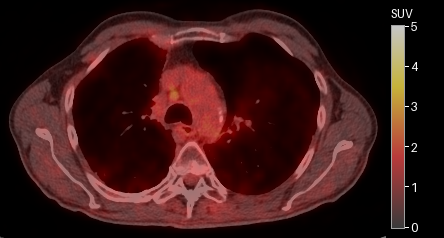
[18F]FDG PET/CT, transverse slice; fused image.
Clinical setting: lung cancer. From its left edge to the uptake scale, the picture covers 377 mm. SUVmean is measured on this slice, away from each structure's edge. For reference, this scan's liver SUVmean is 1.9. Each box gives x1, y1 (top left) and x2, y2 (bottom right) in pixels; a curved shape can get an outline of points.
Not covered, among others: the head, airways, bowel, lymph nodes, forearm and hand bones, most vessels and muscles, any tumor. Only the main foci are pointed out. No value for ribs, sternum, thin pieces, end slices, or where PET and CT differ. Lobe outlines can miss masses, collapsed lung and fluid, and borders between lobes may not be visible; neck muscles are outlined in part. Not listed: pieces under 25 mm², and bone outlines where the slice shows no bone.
The slice passes through the chest.
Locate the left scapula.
Outline 343,140 351,142 351,146 339,151 332,165 320,180 296,196 290,206 284,209 295,194 305,190 328,167 336,145.
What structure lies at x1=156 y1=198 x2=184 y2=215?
Right deep back muscles, SUVmean 1.1.
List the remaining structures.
Right ribs: x1=87 y1=50 x2=107 y2=72 and x1=65 y1=89 x2=73 y2=112 and x1=68 y1=126 x2=76 y2=149 and outline 169,168 174,171 175,179 146,202 108,198 94,188 88,177 92,176 116,192 139,193 161,183
Aorta: x1=182 y1=75 x2=219 y2=135; SUVmean 1.7, similar to the liver
Left deep back muscles: x1=194 y1=199 x2=227 y2=217; SUVmean 1.3
Right scapula: outline 38,128 49,132 55,157 91,193 98,204 97,207 89,205 86,191 55,161 49,142 36,133
Sternum: x1=171 y1=27 x2=224 y2=42
Vertebrae (parts of two levels): x1=173 y1=142 x2=209 y2=174 and outline 179,178 187,190 195,189 200,179 203,179 208,187 224,196 223,202 216,202 203,192 190,195 188,191 187,195 177,192 164,202 157,203 154,199 166,192 and x1=187 y1=196 x2=196 y2=215; SUVmean 1.1
Right upper lobe: x1=73 y1=39 x2=167 y2=178; SUVmean 0.4, well below the liver
Left upper lobe: x1=204 y1=56 x2=316 y2=194; SUVmean 0.6, well below the liver
Right lower lobe: x1=103 y1=133 x2=175 y2=192; SUVmean 0.6, well below the liver
Left ribs: x1=274 y1=38 x2=292 y2=55 and x1=314 y1=72 x2=326 y2=94 and x1=317 y1=107 x2=324 y2=129 and x1=296 y1=150 x2=312 y2=178 and x1=211 y1=175 x2=228 y2=192